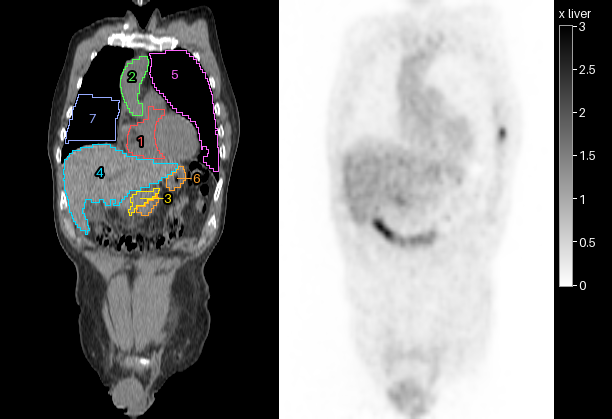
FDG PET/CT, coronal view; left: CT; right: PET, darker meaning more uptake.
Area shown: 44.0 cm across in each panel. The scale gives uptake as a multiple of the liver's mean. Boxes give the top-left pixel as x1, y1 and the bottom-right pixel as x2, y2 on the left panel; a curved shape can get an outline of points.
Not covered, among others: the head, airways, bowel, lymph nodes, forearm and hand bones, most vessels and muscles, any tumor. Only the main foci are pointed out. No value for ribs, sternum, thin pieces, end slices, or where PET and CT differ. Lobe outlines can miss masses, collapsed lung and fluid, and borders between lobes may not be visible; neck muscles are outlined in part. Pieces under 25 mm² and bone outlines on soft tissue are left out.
The plane lies in the front part of the trunk.
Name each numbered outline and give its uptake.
1: right ventricle, about 0.7 x liver
2: aorta, about 0.8 x liver
3: pancreas
4: liver, mean uptake on this slice 0.9 times the whole liver's mean
5: upper lobe of the left lung, about 0.2 x liver
6: stomach with its contents, about 0.7 x liver
7: middle lobe of the right lung, about 0.2 x liver
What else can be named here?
Gallbladder: x1=83 y1=200 x2=104 y2=221; about 0.9 x liver
Lower lobe of the right lung: outline 69,141 102,141 102,143 81,143 80,146 75,146 74,149 67,152 64,158 61,158 64,144 68,144
Upper lobe of the right lung: x1=79 y1=47 x2=132 y2=99; about 0.2 x liver
Heart muscle: outline 162,116 184,116 194,125 199,144 195,155 192,155 191,158 168,158 167,155 163,155 160,152 156,143 155,131 157,122; about 0.6 x liver
Right atrium: x1=119 y1=109 x2=123 y2=121
Left ventricle: x1=164 y1=122 x2=193 y2=155; about 0.7 x liver
Pulmonary artery: x1=143 y1=91 x2=164 y2=108; about 0.8 x liver
Left pubic bone near the pubic tubercle: x1=141 y1=360 x2=146 y2=365
Right clavicle: x1=124 y1=25 x2=127 y2=30
Sternum: x1=122 y1=31 x2=160 y2=49
Right ribs: x1=91 y1=53 x2=96 y2=58 and x1=78 y1=78 x2=81 y2=90 and x1=67 y1=106 x2=71 y2=118 and x1=61 y1=128 x2=65 y2=140 and x1=56 y1=150 x2=60 y2=162 and x1=61 y1=194 x2=66 y2=208
Left ribs: x1=193 y1=53 x2=199 y2=58 and x1=209 y1=78 x2=214 y2=87 and x1=214 y1=103 x2=219 y2=115 and x1=219 y1=128 x2=223 y2=137 and x1=219 y1=147 x2=224 y2=158 and x1=215 y1=178 x2=221 y2=199
There is a focus of increased uptake in the chest, left of the midline, next to a left rib (up to 2.1 x liver), at x1=222 y1=128 x2=225 y2=137.
There is also increased uptake at x1=96 y1=222 x2=112 y2=237 (up to 2.9 x liver).